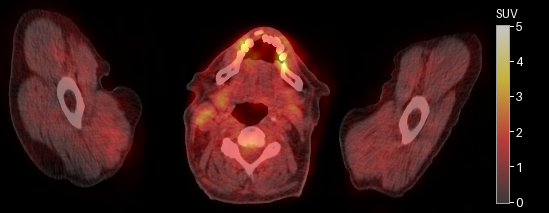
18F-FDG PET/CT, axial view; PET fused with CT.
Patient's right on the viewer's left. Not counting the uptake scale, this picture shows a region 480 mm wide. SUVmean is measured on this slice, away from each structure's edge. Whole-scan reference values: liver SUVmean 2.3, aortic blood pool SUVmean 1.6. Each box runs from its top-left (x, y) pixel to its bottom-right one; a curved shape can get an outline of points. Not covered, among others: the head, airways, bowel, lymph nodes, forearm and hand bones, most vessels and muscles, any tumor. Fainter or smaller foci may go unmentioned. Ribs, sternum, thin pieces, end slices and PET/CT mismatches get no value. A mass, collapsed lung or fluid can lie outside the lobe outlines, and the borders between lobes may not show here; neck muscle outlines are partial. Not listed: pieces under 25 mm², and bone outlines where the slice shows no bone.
Level of the middle cervical spine.
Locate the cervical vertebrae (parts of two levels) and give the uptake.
At (241, 126) to (264, 143) and (238, 135) to (246, 145) and outline (225, 138) (237, 146) (241, 159) (248, 164) (254, 163) (271, 143) (278, 143) (278, 151) (262, 159) (248, 174) (234, 156) (222, 151); SUVmean 1.6.
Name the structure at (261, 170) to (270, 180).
Left deep back muscles (part).
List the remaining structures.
Right humerus: (58, 77) to (84, 129); SUVmean 0.6
Left humerus: (398, 97) to (428, 145); SUVmean 0.8
There is a focus of increased uptake at the level of the middle of the neck, over 4 cm in front of the spine, left of the midline (peak SUV 4.4 in this picture), at (277, 52) to (287, 70). A focus of increased uptake lies at the level of the middle of the neck, over 4 cm in front of the spine, near the midline, at (240, 40) to (248, 50); peak SUV 3.6 in this picture.